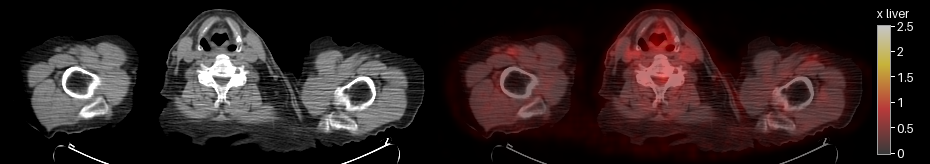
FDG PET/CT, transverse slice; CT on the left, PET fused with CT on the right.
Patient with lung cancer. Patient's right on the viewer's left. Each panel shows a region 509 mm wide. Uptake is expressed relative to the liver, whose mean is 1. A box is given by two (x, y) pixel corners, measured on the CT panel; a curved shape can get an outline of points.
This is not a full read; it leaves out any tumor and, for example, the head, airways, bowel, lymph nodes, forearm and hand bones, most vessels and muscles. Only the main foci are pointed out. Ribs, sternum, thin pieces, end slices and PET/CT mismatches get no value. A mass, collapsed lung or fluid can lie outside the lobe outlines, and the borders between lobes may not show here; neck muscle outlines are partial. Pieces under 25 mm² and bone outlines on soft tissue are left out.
The slice passes through the middle of the neck.
Outlined structures:
Left paraspinal muscles (part): (229, 97)-(243, 113)
Right paraspinal muscles (part): (199, 102)-(207, 107)
Left humerus: (336, 76)-(375, 111); about 0.1 x liver
Right humerus: (62, 67)-(100, 99); about 0.1 x liver
Left scapula: (330, 111)-(355, 129)
Right scapula: (81, 98)-(101, 116)
Cervical vertebra: (198, 56)-(246, 105); about 0.6 x liver